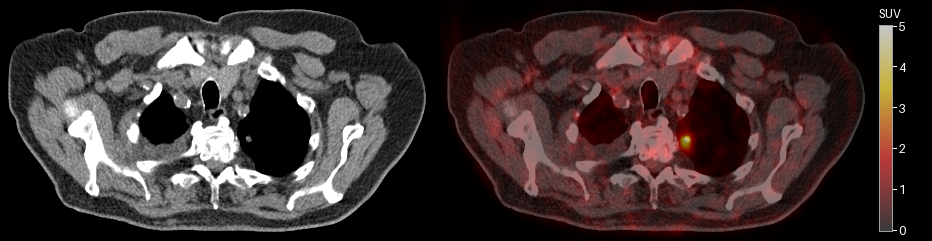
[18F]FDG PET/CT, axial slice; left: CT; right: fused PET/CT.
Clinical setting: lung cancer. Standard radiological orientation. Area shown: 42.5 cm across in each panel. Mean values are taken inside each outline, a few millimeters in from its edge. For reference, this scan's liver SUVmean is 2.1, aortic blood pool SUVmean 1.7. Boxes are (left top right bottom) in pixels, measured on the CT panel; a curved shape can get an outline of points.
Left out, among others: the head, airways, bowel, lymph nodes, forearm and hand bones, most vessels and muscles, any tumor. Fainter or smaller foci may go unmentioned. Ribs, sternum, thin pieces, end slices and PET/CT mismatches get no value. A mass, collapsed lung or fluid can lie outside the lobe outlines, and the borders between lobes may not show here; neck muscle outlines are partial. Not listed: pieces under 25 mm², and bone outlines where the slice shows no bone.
Level of the thoracic inlet.
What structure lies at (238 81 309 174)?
Upper lobe of the left lung, mean SUV 0.3 away from the focus, well below the liver.
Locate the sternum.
At (221 41 232 54) and (194 40 204 52).
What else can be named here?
Right lobe of the thyroid: (190 66 213 85); mean SUV 0.8, well below the liver
Left clavicle: (228 40 255 64); mean SUV 0.9
Left ribs: (258 62 285 84) and (298 94 314 112) and (309 134 317 149) and (295 162 312 180) and (236 165 270 184)
Left paraspinal muscles: (221 184 251 206); mean SUV 0.6
Right humerus: (64 101 81 120)
Right paraspinal muscles: (175 182 208 204); mean SUV 0.5
Right clavicle: (157 37 203 68); mean SUV 0.6
Right ribs: (144 84 160 103) and (127 125 137 141) and (184 143 197 155) and (138 161 155 170) and (171 174 192 185)
Right scapula: outline 84,110 92,113 111,159 124,169 123,165 139,172 148,197 137,179 131,175 121,176 107,164 100,164 96,169 98,193 93,195 86,190 89,178 84,157 86,143 68,130 70,123; mean SUV 0.5
Left lobe of the thyroid: (214 66 238 96); mean SUV 0.5, well below the liver
Upper lobe of the right lung: (141 93 186 141); mean SUV 0.5, well below the liver
Vertebrae (parts of three levels): (196 118 232 142) and (201 138 232 162) and outline 198,166 205,172 209,172 213,179 216,179 221,173 226,176 223,182 218,184 215,208 211,203 210,183 194,168 and (222 167 250 189) and (179 175 197 186); mean SUV 1.1
Left scapula: outline 355,124 362,127 362,133 349,142 345,161 332,179 332,187 341,197 329,202 320,191 316,191 298,196 290,208 287,204 296,191 328,178 341,159 343,129; mean SUV 0.5
Focal uptake at the edge of the upper lobe of the left lung, at (242 136 250 146): SUV up to 4.6 here.